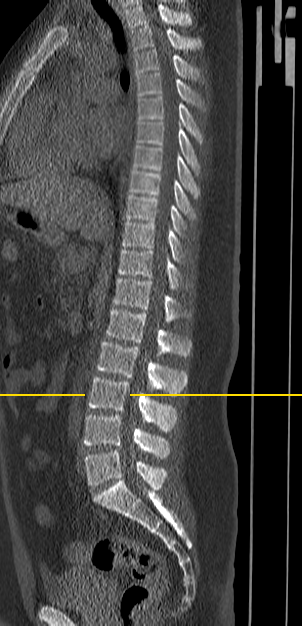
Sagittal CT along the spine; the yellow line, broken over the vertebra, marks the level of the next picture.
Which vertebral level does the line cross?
Level: L3.
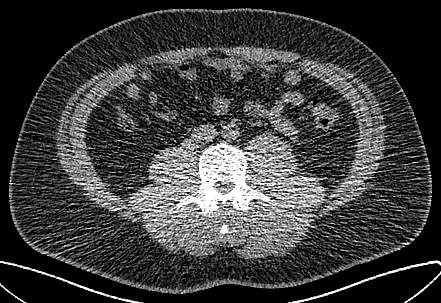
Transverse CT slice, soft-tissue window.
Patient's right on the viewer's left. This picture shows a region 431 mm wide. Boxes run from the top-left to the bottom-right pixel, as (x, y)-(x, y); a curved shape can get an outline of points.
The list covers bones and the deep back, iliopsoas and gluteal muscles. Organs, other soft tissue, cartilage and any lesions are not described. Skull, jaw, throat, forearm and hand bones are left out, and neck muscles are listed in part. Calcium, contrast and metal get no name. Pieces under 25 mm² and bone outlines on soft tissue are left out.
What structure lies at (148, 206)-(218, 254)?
Right deep back muscles.
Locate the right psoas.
At (151, 142)-(198, 191).
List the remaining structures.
Part of L2: (210, 201)-(216, 209) and (222, 226)-(227, 232) and (233, 202)-(238, 208)
L3 vertebra: (180, 144)-(267, 212)
Left deep back muscles: (233, 199)-(303, 255)
Left psoas: (248, 135)-(293, 188)